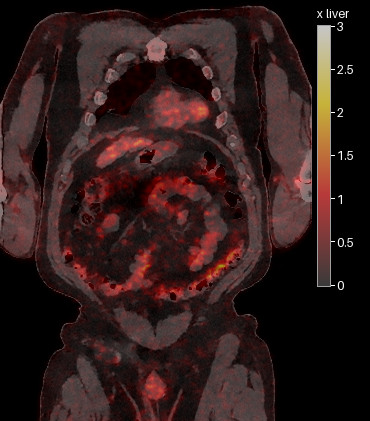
[18F]FDG PET/CT, coronal slice; PET fused with CT.
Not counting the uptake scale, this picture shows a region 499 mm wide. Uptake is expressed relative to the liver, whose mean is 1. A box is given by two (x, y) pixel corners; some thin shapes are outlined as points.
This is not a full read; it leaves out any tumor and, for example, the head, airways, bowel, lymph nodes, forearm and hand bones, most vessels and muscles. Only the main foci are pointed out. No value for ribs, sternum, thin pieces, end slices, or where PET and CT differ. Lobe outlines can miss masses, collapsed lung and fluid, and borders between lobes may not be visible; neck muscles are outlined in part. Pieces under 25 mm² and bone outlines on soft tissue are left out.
The plane lies in the front part of the trunk.
| Structure | Location | Uptake |
|---|---|---|
| liver | (96, 136)-(151, 166) | mean uptake on this slice 0.9 times the whole liver's mean |
| right middle lobe | (95, 85)-(148, 116) | mean uptake 0.2 times the liver's |
| left upper lobe | (166, 57)-(210, 98) | mean uptake 0.1 times the liver's |
| right upper lobe | (110, 62)-(154, 88) | mean uptake 0.1 times the liver's |
| stomach | (133, 140)-(177, 169) | mean uptake 0.4 times the liver's |
| myocardium | (188, 99)-(207, 121) | mean uptake 1.1 times the liver's |
| right ventricle | (152, 86)-(191, 126) | mean uptake 0.6 times the liver's |
| left humerus | (299, 147)-(311, 181) | mean uptake 0.3 times the liver's |
| sternum | (146, 37)-(165, 60) | - |
| right ribs | (116, 55)-(120, 60) and (94, 92)-(100, 104) and (84, 112)-(92, 124) | - |
| left ribs | (202, 66)-(212, 78) and (212, 87)-(219, 100) and (216, 112)-(226, 126) | - |